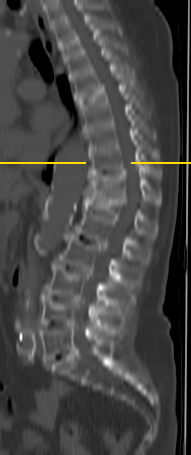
The yellow line on this side view shows where the following axial slice lies.
The slice is at T10.
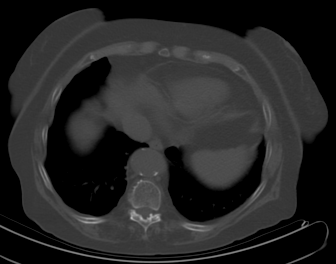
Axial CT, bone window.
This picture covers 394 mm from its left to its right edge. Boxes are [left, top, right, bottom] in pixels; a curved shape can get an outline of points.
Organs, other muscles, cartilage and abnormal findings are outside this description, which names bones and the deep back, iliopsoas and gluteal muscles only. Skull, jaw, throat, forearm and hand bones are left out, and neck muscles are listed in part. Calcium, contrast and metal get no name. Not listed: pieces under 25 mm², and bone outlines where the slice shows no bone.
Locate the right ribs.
At [52, 81, 63, 102] and [42, 123, 47, 143] and [37, 159, 51, 190] and outline 64,207 68,211 70,210 86,218 101,218 105,219 105,221 92,223 74,219 63,211.
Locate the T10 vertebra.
At [131, 180, 160, 210] and [130, 210, 160, 230].
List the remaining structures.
Left deep back muscles: [150, 225, 181, 238]
Right deep back muscles: [105, 223, 140, 237]
Left ribs: [234, 65, 247, 78] and [263, 103, 270, 126] and [265, 143, 271, 162] and [245, 181, 265, 207] and [180, 222, 210, 230]